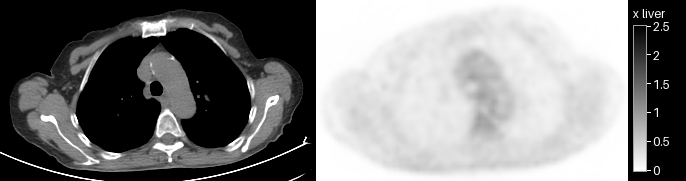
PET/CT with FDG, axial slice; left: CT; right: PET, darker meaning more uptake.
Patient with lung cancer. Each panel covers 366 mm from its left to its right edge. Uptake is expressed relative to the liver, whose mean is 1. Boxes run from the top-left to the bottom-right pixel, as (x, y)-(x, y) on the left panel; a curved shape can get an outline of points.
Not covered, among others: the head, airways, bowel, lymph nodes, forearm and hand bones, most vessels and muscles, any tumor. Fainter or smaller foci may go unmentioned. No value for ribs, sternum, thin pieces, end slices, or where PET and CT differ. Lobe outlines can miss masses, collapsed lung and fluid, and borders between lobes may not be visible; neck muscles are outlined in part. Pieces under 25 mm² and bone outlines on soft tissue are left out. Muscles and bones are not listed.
The slice passes through the chest.
Anatomy and uptake:
Left lower lobe: (190, 137)-(228, 146)
Left upper lobe: (161, 29)-(249, 142); mean uptake 0.2 times the liver's
Right upper lobe: (76, 37)-(159, 151); mean uptake 0.2 times the liver's
Aorta: (151, 52)-(194, 118); mean uptake 0.6 times the liver's